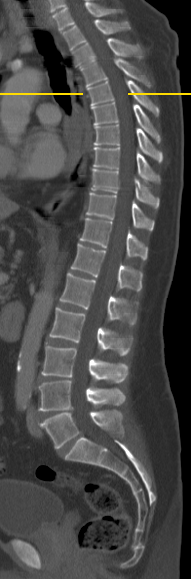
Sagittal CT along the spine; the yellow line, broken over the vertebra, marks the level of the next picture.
The line crosses the T5 vertebral body.
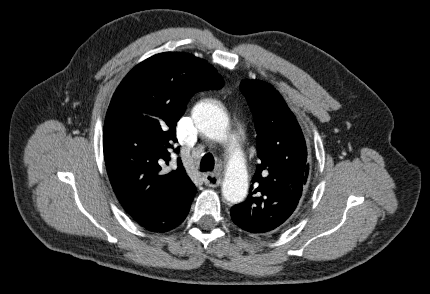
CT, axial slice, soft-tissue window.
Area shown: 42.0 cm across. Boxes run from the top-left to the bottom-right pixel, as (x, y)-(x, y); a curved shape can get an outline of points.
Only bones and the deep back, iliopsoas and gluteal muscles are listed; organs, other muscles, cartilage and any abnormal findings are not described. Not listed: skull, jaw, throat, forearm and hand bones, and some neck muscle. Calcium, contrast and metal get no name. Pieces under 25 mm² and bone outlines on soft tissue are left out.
Labeled structures:
- T5 vertebra: (193, 190)-(220, 221) and (189, 228)-(223, 246)
- Left 3rd rib: (315, 136)-(323, 172)
- Left 4th rib: (312, 182)-(323, 207)
- Left 5th rib: (270, 222)-(304, 246)
- Right 3rd rib: (136, 44)-(172, 63)
- Right 4th rib: (95, 122)-(103, 174)
- Right 5th rib: (113, 207)-(143, 235)
- Sternum: (213, 50)-(237, 68)
- Left scapula: outline (352, 195) (362, 197) (363, 200) (348, 209) (341, 225) (332, 232) (313, 239) (303, 248) (301, 254) (289, 253) (289, 251) (300, 249) (310, 239) (335, 227) (341, 221) (348, 198)
- Right scapula: outline (59, 172) (72, 174) (80, 204) (115, 241) (110, 241) (105, 232) (81, 211) (76, 203) (73, 188) (59, 178)
- Left deep back muscles: (210, 238)-(241, 260)
- Right deep back muscles: (170, 236)-(201, 260)